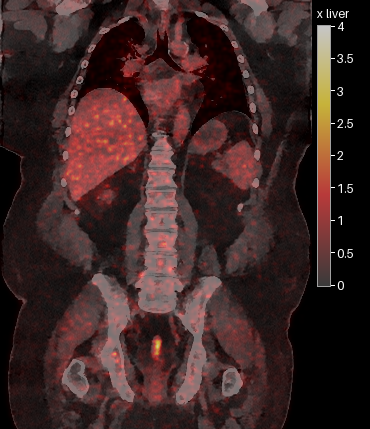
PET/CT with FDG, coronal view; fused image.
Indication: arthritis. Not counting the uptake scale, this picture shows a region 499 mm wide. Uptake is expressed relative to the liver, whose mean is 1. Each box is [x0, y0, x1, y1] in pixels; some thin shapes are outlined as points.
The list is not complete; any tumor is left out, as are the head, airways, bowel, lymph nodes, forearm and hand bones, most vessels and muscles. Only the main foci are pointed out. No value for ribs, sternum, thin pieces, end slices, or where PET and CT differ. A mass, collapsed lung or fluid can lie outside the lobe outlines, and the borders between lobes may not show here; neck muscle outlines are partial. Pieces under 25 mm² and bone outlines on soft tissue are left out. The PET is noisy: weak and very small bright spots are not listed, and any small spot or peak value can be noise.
The plane lies in the back part of the trunk.
Right adrenal gland: [128, 163, 134, 169]. Right kidney at [101, 189, 111, 199]. The liver is at [66, 86, 146, 199], mean uptake on this slice 1.0 times the whole liver's mean. Left lower lobe, [192, 75, 249, 133], mean uptake 0.2 times the liver's. Right lower lobe, outline 93,66 104,66 124,78 132,78 132,83 139,91 139,97 146,108 146,124 138,109 135,108 135,105 126,94 111,85 96,85 82,93 88,68, mean uptake 0.3 times the liver's. Right middle lobe at [103, 65, 121, 74]. The left upper lobe is at [187, 15, 240, 85], mean uptake 0.2 times the liver's. The right upper lobe is at [87, 19, 143, 67], mean uptake 0.3 times the liver's. Spleen, [211, 139, 254, 188], mean uptake 0.8 times the liver's. The stomach is at [190, 119, 226, 153], mean uptake 0.5 times the liver's. Left atrium [146, 80, 177, 103]: mean uptake 0.7 times the liver's. Aorta [173, 104, 190, 143] and [170, 40, 187, 54]: mean uptake 0.8 times the liver's. Pulmonary artery, [182, 55, 198, 69] and [129, 64, 139, 72] and [144, 68, 149, 70], mean uptake 0.8 times the liver's. Left gluteus maximus, [243, 389, 260, 422], mean uptake 0.2 times the liver's. Right gluteus maximus at [63, 423, 69, 428]. Left gluteus medius [208, 289, 259, 363]: mean uptake 0.4 times the liver's. The right gluteus medius is at [56, 284, 99, 362], mean uptake 0.4 times the liver's. Right gluteus minimus: outline 104,324 106,332 98,350 90,357 79,358 80,355 85,355 90,350 94,341 101,335 100,330. The left psoas is at [177, 194, 196, 272], mean uptake 0.2 times the liver's. Right psoas, [127, 198, 143, 273], mean uptake 0.2 times the liver's. Right iliopsoas: [108, 279, 121, 294]. The left hip bone is at outline 210,276 219,278 221,282 209,296 204,306 200,340 205,349 205,363 201,368 200,382 195,393 186,402 178,403 175,400 175,394 185,378 187,361 194,342 194,335 184,323 189,305 204,288 205,281, mean uptake 0.4 times the liver's. The right ilium, acetabulum and ischium are at outline 98,273 106,281 111,298 120,300 125,308 125,325 118,331 118,344 120,345 125,382 132,390 131,400 122,398 119,391 112,385 109,373 103,367 101,356 99,355 107,340 108,314 107,305 100,290 96,284 91,282 93,274, mean uptake 0.4 times the liver's. Sacrum, [138, 296, 174, 312] and [175, 304, 187, 322] and [126, 304, 129, 315], mean uptake 0.3 times the liver's. The left femur is at [222, 368, 242, 395], mean uptake 0.2 times the liver's. Right femur, [62, 359, 88, 397], mean uptake 0.2 times the liver's. The right humerus is at [49, 0, 60, 3]. Left scapula, [241, 0, 267, 15], mean uptake 0.2 times the liver's. Right scapula [56, 0, 85, 15]: mean uptake 0.4 times the liver's. Vertebrae (parts of 9 levels) [154, 0, 168, 8] and [152, 134, 170, 148] and [149, 150, 174, 165] and [146, 169, 174, 185] and [145, 189, 177, 205] and [145, 210, 176, 227] and [145, 233, 176, 249] and [143, 255, 176, 273] and [135, 276, 182, 297]: mean uptake 0.5 times the liver's. The right ribs are at [117, 16, 128, 23] and [99, 28, 107, 33] and [88, 45, 95, 52] and [82, 60, 87, 68] and [76, 78, 82, 83] and [71, 90, 76, 97] and [68, 108, 73, 114] and [65, 128, 69, 137] and [63, 151, 67, 159] and [61, 179, 65, 185] and [75, 209, 78, 213]. Left ribs at [196, 13, 206, 18] and [219, 25, 227, 30] and [232, 41, 236, 47] and [237, 55, 243, 62] and [243, 70, 248, 77] and [247, 86, 252, 93] and [249, 104, 255, 112] and [252, 124, 257, 133] and [254, 150, 259, 159] and [253, 179, 258, 187] and [238, 204, 242, 212].
There is increased uptake at [155, 340, 159, 354] (peak uptake 3.5 times the liver's mean).